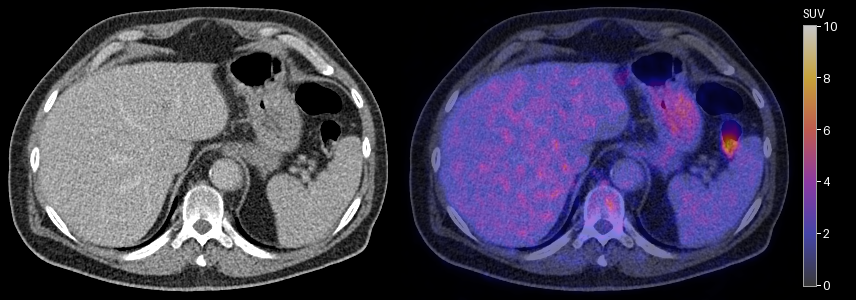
PET/CT with FDG, transverse slice; left: CT; right: fused PET/CT.
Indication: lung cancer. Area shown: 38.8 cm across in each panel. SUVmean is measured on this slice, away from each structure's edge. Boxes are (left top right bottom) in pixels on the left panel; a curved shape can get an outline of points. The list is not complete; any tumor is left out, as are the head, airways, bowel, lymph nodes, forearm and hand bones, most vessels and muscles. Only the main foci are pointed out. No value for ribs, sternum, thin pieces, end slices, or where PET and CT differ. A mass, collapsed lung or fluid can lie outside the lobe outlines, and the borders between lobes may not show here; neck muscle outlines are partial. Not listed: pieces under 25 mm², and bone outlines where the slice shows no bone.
Abdominal level.
Liver, (40 61 227 245), mean SUV 2.6. The lower lobe of the left lung is at (238 227 253 242). Spleen (266 136 362 246): mean SUV 2.3, similar to the liver. Stomach with its contents (226 47 301 169): mean SUV 2.6; in or next to it: SUV up to 5.3 here. Aorta, (209 159 240 189), mean SUV 2.1, below the liver. The IVC is at (165 147 190 172), mean SUV 2.5, similar to the liver. The portal or splenic vein is at (294 167 313 185). Left paraspinal muscles, (208 244 265 274), mean SUV 0.9. The right paraspinal muscles are at (141 241 197 271), mean SUV 1.2. Vertebrae (parts of two levels), (172 186 231 248) and (197 256 205 265), mean SUV 2.8 outside the focus. The right ribs are at (44 90 57 111) and (31 147 37 169) and (46 206 74 239) and outline 167,233 169,234 168,239 148,254 137,259 125,260 121,257 144,249. Left ribs: (326 67 331 74) and (352 89 362 106) and (363 138 368 155) and (335 198 359 231) and outline 225,220 233,233 257,249 271,253 274,257 260,257 251,254 238,245 224,227.
There is a focus of increased uptake in the spine (SUV up to 5.4 here), at (205 197 213 211).
There is increased uptake at (321 132 337 156) (SUV up to 8.0 here).